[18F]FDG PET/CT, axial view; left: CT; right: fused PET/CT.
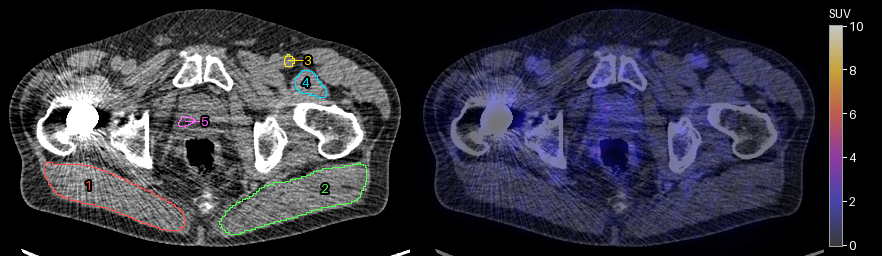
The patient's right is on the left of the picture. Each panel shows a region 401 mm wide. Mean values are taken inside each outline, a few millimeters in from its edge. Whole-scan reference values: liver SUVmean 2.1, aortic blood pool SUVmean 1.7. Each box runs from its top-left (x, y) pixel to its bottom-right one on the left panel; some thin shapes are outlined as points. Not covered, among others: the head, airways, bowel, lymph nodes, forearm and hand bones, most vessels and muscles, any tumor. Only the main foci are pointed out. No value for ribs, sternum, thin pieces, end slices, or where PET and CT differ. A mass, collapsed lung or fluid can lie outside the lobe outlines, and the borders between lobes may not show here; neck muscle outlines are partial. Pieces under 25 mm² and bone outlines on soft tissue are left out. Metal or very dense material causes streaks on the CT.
Pelvic level.
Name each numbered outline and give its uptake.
1: right gluteus maximus, mean SUV 0.6
2: left gluteus maximus, mean SUV 0.6
3: left femoral artery
4: left iliopsoas muscle, mean SUV 0.7
5: bladder
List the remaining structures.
Right femoral artery: (112, 58) to (121, 67)
Right femoral vein: (125, 62) to (131, 67)
Right iliopsoas muscle: (90, 78) to (101, 84)
Left ischium: (253, 119) to (286, 172); mean SUV 1.1
Left pubis: (204, 56) to (232, 90); mean SUV 1.4
Right pelvic bone: (110, 111) to (151, 167); mean SUV 1.2
Right pubis: (173, 51) to (201, 87); mean SUV 1.5
Coccyx or lowest sacrum: (201, 202) to (211, 210)
Left femur: (291, 101) to (362, 158); mean SUV 0.4
Right femur: (37, 97) to (98, 155); mean SUV 0.4